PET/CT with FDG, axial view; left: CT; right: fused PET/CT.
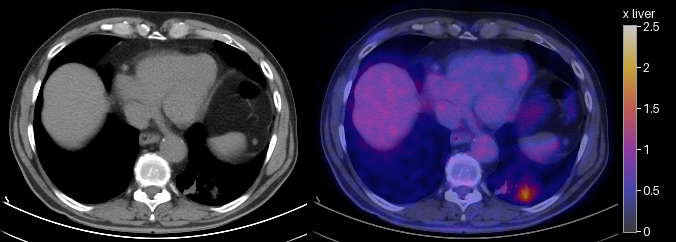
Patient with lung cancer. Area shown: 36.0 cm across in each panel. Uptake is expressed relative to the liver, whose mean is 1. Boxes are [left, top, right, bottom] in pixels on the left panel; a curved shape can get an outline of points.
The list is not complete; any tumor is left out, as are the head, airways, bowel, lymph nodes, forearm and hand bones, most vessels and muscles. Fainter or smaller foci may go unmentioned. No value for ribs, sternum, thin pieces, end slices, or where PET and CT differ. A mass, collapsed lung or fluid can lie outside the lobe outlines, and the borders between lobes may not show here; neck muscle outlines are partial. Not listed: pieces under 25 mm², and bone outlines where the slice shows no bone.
Level of the lung bases and upper abdomen.
Liver [42, 64, 107, 146]: mean uptake on this slice 0.9 times the whole liver's mean. Left lower lobe, [176, 125, 266, 205], mean uptake 0.4 times the liver's. The right lower lobe is at [34, 88, 138, 202], mean uptake 0.4 times the liver's. Right middle lobe, [49, 36, 119, 72] and [101, 66, 111, 87], mean uptake 0.3 times the liver's. Left upper lobe at outline 216,41 246,54 260,71 263,83 227,62 217,49. The spleen is at [209, 132, 244, 155], mean uptake 0.5 times the liver's. The myocardium is at outline 198,53 207,53 216,59 219,77 202,114 190,124 180,126 161,111 158,100 176,69 191,55, mean uptake 0.6 times the liver's. Right atrium [114, 74, 155, 124]: mean uptake 0.8 times the liver's. Left ventricle [166, 58, 213, 118]: mean uptake 0.6 times the liver's. Right ventricle, [132, 51, 190, 101], mean uptake 0.6 times the liver's. Aorta [159, 134, 187, 161]: mean uptake 0.8 times the liver's. The inferior vena cava is at [125, 114, 147, 128]. Left deep back muscles [157, 203, 201, 221]: mean uptake 0.3 times the liver's. Right deep back muscles [103, 203, 147, 220]: mean uptake 0.3 times the liver's. The sternum is at [148, 32, 164, 39]. Vertebrae (parts of two levels): [136, 155, 167, 170] and [136, 174, 168, 186] and [135, 190, 144, 195] and [155, 190, 168, 197] and outline 134,195 145,197 152,201 166,197 167,195 169,196 169,199 160,202 152,210 145,202 136,200. Right ribs: [48, 43, 64, 58] and [33, 81, 39, 102] and [28, 126, 34, 151] and [56, 193, 91, 211]. Left ribs: [228, 39, 244, 50] and [261, 62, 272, 79] and [274, 92, 280, 111] and [266, 136, 275, 162] and [211, 196, 247, 212].
There is a focus of increased uptake in the chest, left of the midline (peak uptake 1.8 times the liver's mean), at [208, 188, 220, 200].